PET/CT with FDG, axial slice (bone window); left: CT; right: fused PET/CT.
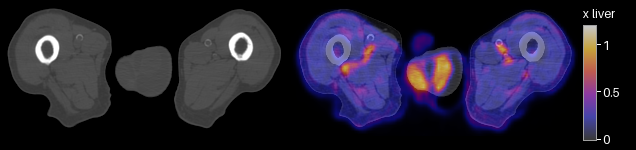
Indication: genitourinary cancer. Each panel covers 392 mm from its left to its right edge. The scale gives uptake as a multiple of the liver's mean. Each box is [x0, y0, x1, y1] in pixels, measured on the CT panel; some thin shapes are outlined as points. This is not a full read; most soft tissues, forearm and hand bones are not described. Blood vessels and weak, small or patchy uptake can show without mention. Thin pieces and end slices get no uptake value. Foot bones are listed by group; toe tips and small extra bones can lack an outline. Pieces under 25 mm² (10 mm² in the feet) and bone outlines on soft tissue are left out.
The slice passes through the thighs.
Left femur, [228, 31, 253, 61], mean uptake 0.1 times the liver's. Right femur, [34, 34, 59, 65], mean uptake 0.2 times the liver's.